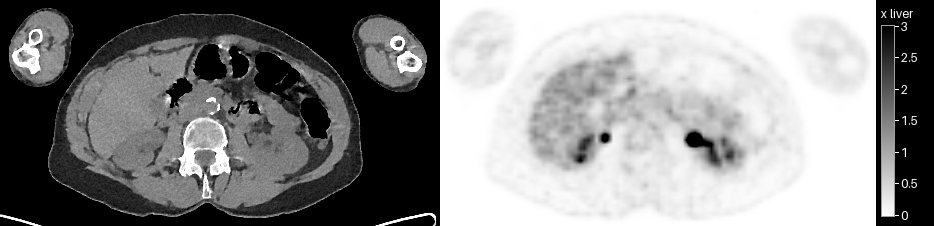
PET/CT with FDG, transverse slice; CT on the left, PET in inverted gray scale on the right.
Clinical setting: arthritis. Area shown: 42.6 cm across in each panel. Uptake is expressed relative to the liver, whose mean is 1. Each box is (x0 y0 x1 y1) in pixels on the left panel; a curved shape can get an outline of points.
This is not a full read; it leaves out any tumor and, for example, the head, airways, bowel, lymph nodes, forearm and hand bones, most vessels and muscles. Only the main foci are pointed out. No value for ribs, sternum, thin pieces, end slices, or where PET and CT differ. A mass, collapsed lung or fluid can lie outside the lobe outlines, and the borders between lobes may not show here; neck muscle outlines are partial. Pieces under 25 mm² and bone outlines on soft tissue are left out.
Abdomen.
The gallbladder is at (148 97 164 113). The left kidney is at (254 128 307 172), about 1.4 x liver. Right kidney (113 131 155 169): about 1.5 x liver. Liver (88 47 190 158): mean uptake on this slice 1.0 times the whole liver's mean. The stomach with its contents is at (187 42 250 81), about 0.2 x liver. Aorta: (204 99 220 113). The IVC is at (190 108 200 116). Left paraspinal muscles (215 166 275 205): about 0.2 x liver. Right paraspinal muscles (136 172 199 205): about 0.2 x liver. Left psoas muscle, (229 126 248 154), about 0.2 x liver. Right psoas muscle at (161 126 180 160). The vertebrae (parts of two levels) are at (173 117 230 175) and (188 163 200 175) and (211 163 221 173) and (202 180 210 198), about 0.5 x liver.
Increased uptake in or close to the left kidney lies at (245 131 278 163) and (286 151 292 158); brightest of these: peak above the display maximum of 3 x liver. Increased uptake in or close to the right kidney lies at (136 153 145 162) and (139 137 151 151); brightest of these: peak above the display maximum of 3 x liver.
A focus of increased uptake lies over the right psoas muscle, at (161 133 169 142); peak above the display maximum of 3 x liver.